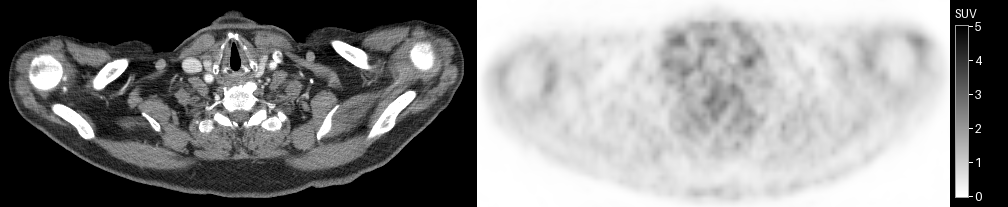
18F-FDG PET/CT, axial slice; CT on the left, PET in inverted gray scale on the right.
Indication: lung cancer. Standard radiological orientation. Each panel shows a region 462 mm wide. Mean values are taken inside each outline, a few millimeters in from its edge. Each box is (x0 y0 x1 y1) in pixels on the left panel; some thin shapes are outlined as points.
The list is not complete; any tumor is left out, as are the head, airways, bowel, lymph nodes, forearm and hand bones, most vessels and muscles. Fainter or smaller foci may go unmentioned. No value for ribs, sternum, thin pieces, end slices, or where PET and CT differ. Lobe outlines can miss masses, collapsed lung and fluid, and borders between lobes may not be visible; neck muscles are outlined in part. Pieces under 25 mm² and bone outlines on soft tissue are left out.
The slice passes through the thoracic inlet.
On this slice:
Left thyroid lobe: (255 56 267 77)
Right thyroid lobe: (203 59 211 71)
Left deep back muscles: (248 128 279 155); SUVmean about 1.1
Right deep back muscles: (200 130 231 155); SUVmean about 1.0
Left clavicle: (332 41 375 73); SUVmean about 0.9
Right clavicle: (84 59 127 88); SUVmean about 0.8
Left humerus: (405 42 436 74)
Right humerus: (29 55 65 92); SUVmean about 0.6
Left scapula: outline 418,81 422,83 415,89 418,93 398,114 392,126 368,137 386,108 and (320 104 339 134); SUVmean about 0.9
Right scapula: outline 53,103 62,104 77,113 89,125 93,136 84,137 72,124 56,114 51,109 and (143 112 151 120) and (151 121 156 128); SUVmean about 0.8
Vertebrae (parts of two levels): (206 83 258 110) and (246 111 265 127) and (252 111 262 116) and (216 114 225 118) and (263 117 281 130) and (217 119 235 127) and (200 120 211 132); SUVmean about 2.3